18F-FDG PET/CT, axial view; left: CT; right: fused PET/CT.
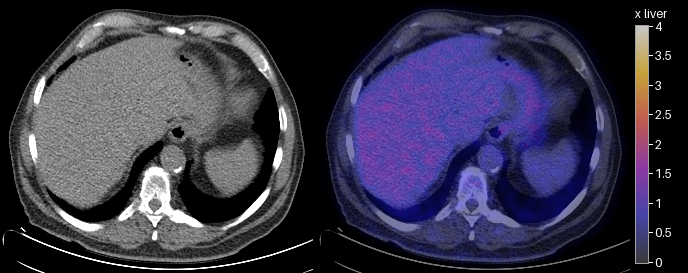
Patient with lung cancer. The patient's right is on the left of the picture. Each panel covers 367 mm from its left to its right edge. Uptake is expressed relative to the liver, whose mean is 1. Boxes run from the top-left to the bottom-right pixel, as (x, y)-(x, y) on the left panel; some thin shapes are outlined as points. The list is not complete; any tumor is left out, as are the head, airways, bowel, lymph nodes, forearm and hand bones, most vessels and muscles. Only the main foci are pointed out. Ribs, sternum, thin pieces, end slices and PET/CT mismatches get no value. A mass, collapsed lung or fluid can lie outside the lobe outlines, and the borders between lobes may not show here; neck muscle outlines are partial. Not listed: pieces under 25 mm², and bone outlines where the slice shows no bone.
Level of the lung bases and upper abdomen.
[{"structure": "liver", "location": "(34, 36)-(206, 205)", "uptake": "mean uptake on this slice 1.0 times the whole liver's mean"}, {"structure": "left lower lobe", "location": "outline (260, 129) (278, 131) (268, 180) (260, 194) (243, 212) (225, 221) (202, 222) (193, 217) (179, 190) (185, 175) (203, 195) (215, 199) (229, 199) (237, 195) (255, 181) (265, 162) (265, 141)", "uptake": "mean uptake 0.5 times the liver's"}, {"structure": "right lower lobe", "location": "outline (157, 142) (161, 143) (160, 148) (142, 165) (127, 200) (117, 214) (100, 221) (86, 221) (66, 212) (52, 198) (50, 193) (78, 209) (91, 209) (104, 204) (124, 189) (135, 161)"}, {"structure": "right middle lobe", "location": "(60, 63)-(68, 68)"}, {"structure": "left upper lobe", "location": "(255, 90)-(279, 130)"}, {"structure": "spleen", "location": "(206, 140)-(257, 191)", "uptake": "mean uptake 0.7 times the liver's"}, {"structure": "stomach", "location": "(176, 51)-(220, 140)"}, {"structure": "myocardium", "location": "(228, 86)-(254, 116)"}, {"structure": "right ventricle", "location": "(227, 73)-(233, 77)"}, {"structure": "aorta", "location": "(160, 145)-(186, 172)", "uptake": "mean uptake 0.7 times the liver's"}, {"structure": "inferior vena cava", "location": "(137, 132)-(151, 144)"}, {"structure": "left deep back muscles", "location": "(159, 219)-(202, 245)", "uptake": "mean uptake 0.4 times the liver's"}, {"structure": "right deep back muscles", "location": "(105, 217)-(150, 243)", "uptake": "mean uptake 0.4 times the liver's"}, {"structure": "vertebrae (parts of three levels)", "location": "(139, 169)-(178, 221) and (148, 215)-(160, 225) and (153, 232)-(156, 238)", "uptake": "mean uptake 0.8 times the liver's"}, {"structure": "right ribs", "location": "(34, 78)-(43, 104) and (29, 135)-(36, 161) and (118, 201)-(138, 220) and outline (61, 212) (82, 223) (94, 224) (101, 227) (94, 230) (80, 228) (65, 219) (61, 215)"}, {"structure": "left ribs", "location": "(279, 109)-(286, 130) and (273, 148)-(281, 169) and outline (267, 190) (267, 195) (251, 214) (237, 224) (226, 229) (223, 228) (234, 223) and (176, 210)-(201, 226)"}]